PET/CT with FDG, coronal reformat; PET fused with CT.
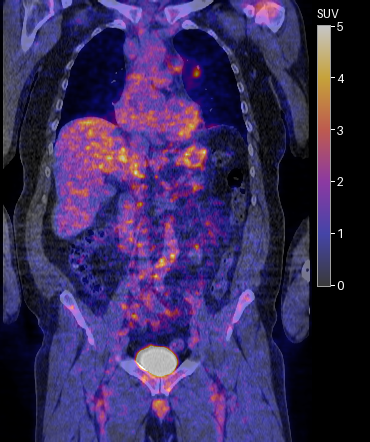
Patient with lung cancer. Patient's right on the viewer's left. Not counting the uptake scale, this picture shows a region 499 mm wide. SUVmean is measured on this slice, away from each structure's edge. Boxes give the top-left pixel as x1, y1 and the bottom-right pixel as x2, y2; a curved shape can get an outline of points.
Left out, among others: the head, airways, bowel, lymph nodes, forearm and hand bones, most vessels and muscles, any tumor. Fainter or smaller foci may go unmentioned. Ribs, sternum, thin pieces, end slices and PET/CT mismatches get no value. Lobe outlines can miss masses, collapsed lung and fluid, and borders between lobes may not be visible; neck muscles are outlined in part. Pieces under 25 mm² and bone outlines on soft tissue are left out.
The plane lies in the middle of the trunk.
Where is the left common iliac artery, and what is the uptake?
At x1=154 y1=268 x2=165 y2=289; SUVmean about 1.8.
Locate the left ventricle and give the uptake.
At x1=155 y1=99 x2=190 y2=134; SUVmean about 2.2.
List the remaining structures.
Right common iliac artery: x1=144 y1=266 x2=157 y2=272
Right middle lobe: x1=61 y1=92 x2=120 y2=123; SUVmean about 0.5
Right gluteus minimus: x1=65 y1=311 x2=76 y2=338; SUVmean about 1.0
Stomach: x1=161 y1=144 x2=206 y2=168; SUVmean about 2.9; in or next to it: peak over SUV 5, where the scale ends
Left external iliac or femoral vein: x1=188 y1=335 x2=196 y2=353; SUVmean about 1.9
Left pubic bone: outline 185,360 199,362 190,374 183,375 170,388 166,396 160,390 161,376 171,373; SUVmean about 1.9
Right humerus: x1=21 y1=0 x2=53 y2=51; SUVmean about 0.8
Right ribs: x1=107 y1=19 x2=125 y2=29 and x1=92 y1=28 x2=100 y2=36 and x1=76 y1=45 x2=83 y2=51 and x1=66 y1=62 x2=73 y2=68 and x1=63 y1=81 x2=67 y2=89 and x1=56 y1=99 x2=62 y2=109 and x1=51 y1=120 x2=57 y2=130 and x1=49 y1=144 x2=51 y2=154 and x1=45 y1=169 x2=48 y2=175
Left clavicle: x1=165 y1=0 x2=212 y2=23; SUVmean about 1.2
Right clavicle: x1=97 y1=0 x2=140 y2=23; SUVmean about 1.2
Left gluteus minimus: x1=241 y1=309 x2=249 y2=321
Right iliopsoas: x1=80 y1=281 x2=128 y2=394; SUVmean about 1.0
Inferior vena cava: x1=129 y1=135 x2=148 y2=164 and x1=138 y1=236 x2=149 y2=267 and x1=134 y1=174 x2=139 y2=179; SUVmean about 1.8
Right lower lobe: x1=57 y1=122 x2=65 y2=130
Right atrium: x1=113 y1=92 x2=156 y2=138; SUVmean about 2.1
Left lower lobe: outline 228,114 241,114 241,119 246,129 245,139 240,131 231,124 214,123 206,126 218,120 221,116 227,116; SUVmean about 0.4
Liver: x1=51 y1=118 x2=145 y2=237; SUVmean about 2.1 outside the focus
Myocardium: outline 175,94 184,94 190,97 199,109 199,123 196,125 193,134 184,141 169,141 164,138 158,124 159,120 171,135 180,135 190,126 190,107 181,100 174,100 172,96; SUVmean about 2.4
Left iliac artery: outline 183,292 191,294 194,298 193,314 195,317 195,329 198,340 196,340 190,332 190,320 193,312 192,305 185,299
Right external iliac artery: x1=119 y1=328 x2=128 y2=336
Aorta: x1=129 y1=41 x2=164 y2=111 and x1=157 y1=223 x2=178 y2=267; SUVmean about 2.0
Portal and splenic vein: x1=112 y1=174 x2=128 y2=179 and x1=177 y1=176 x2=184 y2=183
Left iliopsoas: x1=194 y1=298 x2=238 y2=387; SUVmean about 0.9
Right upper lobe: x1=65 y1=28 x2=123 y2=95; SUVmean about 0.4
Left scapula: x1=244 y1=6 x2=254 y2=16; SUVmean about 1.7
Gallbladder: x1=100 y1=185 x2=114 y2=203
Right ilium: outline 63,290 68,290 76,303 76,308 85,327 92,335 92,344 88,340 85,328 77,323 74,315 61,301 60,296; SUVmean about 1.4
Right scapula: x1=62 y1=0 x2=70 y2=6
Pancreas: x1=186 y1=174 x2=203 y2=186; SUVmean about 1.4
Left ribs: x1=182 y1=17 x2=196 y2=29 and x1=207 y1=30 x2=215 y2=38 and x1=222 y1=45 x2=229 y2=53 and x1=230 y1=64 x2=237 y2=72 and x1=237 y1=82 x2=243 y2=91 and x1=241 y1=101 x2=246 y2=113 and x1=246 y1=122 x2=251 y2=132 and x1=249 y1=144 x2=252 y2=154 and x1=250 y1=167 x2=253 y2=175 and x1=251 y1=195 x2=255 y2=203
Right pubic bone: outline 127,360 134,360 148,373 156,376 158,380 157,392 152,394 148,386 139,377 127,372 120,364 121,361; SUVmean about 1.9
Left ilium: x1=233 y1=288 x2=253 y2=321 and x1=226 y1=328 x2=231 y2=340; SUVmean about 1.9
Right iliac artery: x1=130 y1=273 x2=142 y2=297; SUVmean about 1.7
Left upper lobe: x1=173 y1=30 x2=240 y2=124; SUVmean about 0.6
Left humerus: x1=255 y1=2 x2=284 y2=31; SUVmean about 1.9
Pulmonary artery: x1=152 y1=69 x2=170 y2=87; SUVmean about 2.2
Urinary bladder: x1=140 y1=348 x2=174 y2=375; peak over SUV 5, where the scale ends
Right external iliac or femoral vein: x1=120 y1=335 x2=128 y2=351; SUVmean about 1.4
There is a focus of increased uptake in the liver (peak SUV 4.9 in this picture), at x1=133 y1=170 x2=137 y2=175. A focus of increased uptake lies in the left lung field, in or next to the left upper lobe, at x1=194 y1=69 x2=198 y2=76; peak SUV 4.5 in this picture. There is a focus of increased uptake in the chest, left of the midline (peak SUV 3.5 in this picture), at x1=175 y1=67 x2=178 y2=70.